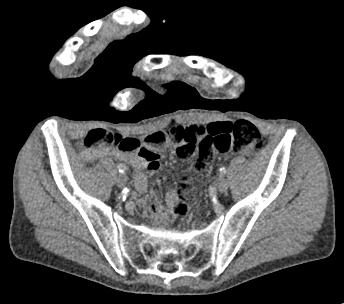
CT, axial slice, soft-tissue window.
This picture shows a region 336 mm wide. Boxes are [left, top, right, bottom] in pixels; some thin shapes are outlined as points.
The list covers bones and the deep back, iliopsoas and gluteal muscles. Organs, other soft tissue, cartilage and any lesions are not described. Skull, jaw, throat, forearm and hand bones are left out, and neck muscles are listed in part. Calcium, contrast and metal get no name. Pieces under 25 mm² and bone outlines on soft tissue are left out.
Pelvis.
The left iliac bone is at outline 287,129 294,129 295,133 289,143 282,187 257,215 225,268 216,273 218,237 224,218 236,203 248,197 263,181 273,151. Right iliac bone at outline 47,120 55,120 58,137 78,187 111,212 117,229 123,273 110,264 81,212 56,184 46,135 41,128. Sacrum: [115, 214, 222, 284]. Left paraspinal muscles at [178, 279, 194, 285]. The right paraspinal muscles are at [138, 274, 162, 285]. The left gluteus maximus is at outline 287,234 305,234 308,241 300,250 266,259 221,279 230,266 253,246. Right gluteus maximus: outline 38,228 51,229 88,246 111,266 114,276 42,245 35,236. Left gluteus medius at outline 309,151 314,151 322,166 323,202 319,219 311,227 284,228 249,241 250,235 266,218 300,194. The right gluteus medius is at outline 24,158 31,163 41,190 59,209 88,229 89,239 33,221 19,190 18,166. Left gluteus minimus at outline 296,142 303,143 308,149 299,187 289,201 264,214 266,206 286,184 290,151. Right gluteus minimus: outline 39,140 49,173 75,213 53,199 36,173 35,146. The left iliopsoas muscle is at [226, 132, 282, 197]. Right iliopsoas muscle at [67, 148, 115, 197].